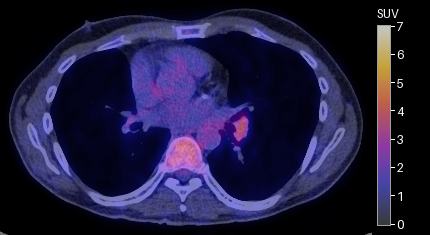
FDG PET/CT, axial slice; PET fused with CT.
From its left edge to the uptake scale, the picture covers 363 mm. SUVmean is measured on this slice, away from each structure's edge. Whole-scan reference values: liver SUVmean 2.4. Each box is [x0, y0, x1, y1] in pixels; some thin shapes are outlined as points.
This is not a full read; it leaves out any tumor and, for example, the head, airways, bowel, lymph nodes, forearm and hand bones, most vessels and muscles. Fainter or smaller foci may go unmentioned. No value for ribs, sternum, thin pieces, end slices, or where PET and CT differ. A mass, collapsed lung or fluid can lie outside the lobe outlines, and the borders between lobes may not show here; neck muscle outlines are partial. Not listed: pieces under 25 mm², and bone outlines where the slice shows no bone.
The slice passes through the chest.
Structures:
- Left lower lobe: [209, 127, 311, 199]; SUVmean 0.5, well below the liver
- Right lower lobe: [52, 60, 169, 195]; SUVmean 0.4, well below the liver
- Right middle lobe: outline 87,56 102,61 90,62 88,66 75,70 65,83 65,87 62,84 59,87 64,74 73,63 and [123, 77, 123, 108]
- Left upper lobe: [187, 33, 319, 132]; SUVmean 0.4, well below the liver
- Right upper lobe: [92, 50, 123, 59]
- Left atrium: [150, 99, 206, 127]; SUVmean 1.7, below the liver
- Right atrium: [130, 67, 151, 95]; SUVmean 1.7, below the liver
- Aorta: [156, 68, 194, 98] and [196, 127, 220, 150]; SUVmean 1.9, below the liver
- Junction of the right ventricular outflow tract and the main pulmonary artery: [167, 47, 211, 75]; SUVmean 1.6, below the liver
- Pulmonary artery: [238, 120, 248, 138]
- Left deep back muscles: [189, 191, 223, 213]; SUVmean 0.9
- Right deep back muscles: [146, 190, 177, 210]; SUVmean 0.8
- Left scapula: [311, 128, 343, 170]
- Right scapula: outline 30,124 35,129 39,143 57,172 47,165 41,151 32,143 27,129
- Sternum: [173, 24, 207, 38]
- Vertebrae (parts of three levels): [163, 137, 203, 173] and [167, 179, 177, 183] and [166, 182, 200, 199] and [181, 205, 185, 210]; SUVmean 3.2
- Right ribs: [96, 36, 126, 50] and [58, 56, 74, 72] and [46, 87, 55, 101] and [44, 113, 51, 133] and [55, 143, 69, 175] and outline 160,165 165,173 153,190 139,201 103,204 90,195 125,196 151,179
- Left ribs: [252, 28, 276, 42] and [301, 51, 316, 69] and [318, 79, 326, 93] and [320, 102, 326, 121] and [300, 137, 316, 173] and outline 206,165 214,180 233,199 260,202 279,196 274,203 262,209 229,206 214,193 202,175